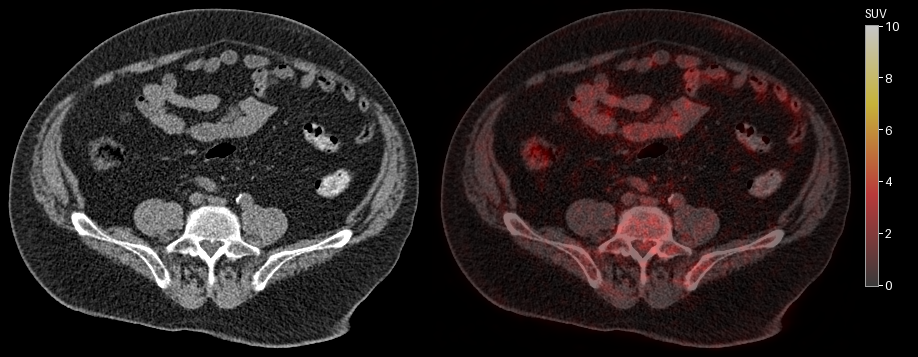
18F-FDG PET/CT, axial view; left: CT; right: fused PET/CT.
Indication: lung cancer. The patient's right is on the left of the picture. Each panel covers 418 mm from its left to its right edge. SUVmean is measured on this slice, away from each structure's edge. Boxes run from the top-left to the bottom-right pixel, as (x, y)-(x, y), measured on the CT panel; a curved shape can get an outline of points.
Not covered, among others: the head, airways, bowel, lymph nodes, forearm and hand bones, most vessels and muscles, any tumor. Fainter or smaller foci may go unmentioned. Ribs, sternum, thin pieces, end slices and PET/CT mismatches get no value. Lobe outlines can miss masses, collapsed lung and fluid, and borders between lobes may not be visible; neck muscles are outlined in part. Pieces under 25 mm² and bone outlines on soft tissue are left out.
Lower abdomen, at the iliac crests.
Structures:
Left iliac artery: (235, 193)-(253, 207)
Right iliac artery: (194, 177)-(214, 190)
Left common iliac vein: (208, 196)-(227, 205)
Right common iliac vein: (189, 193)-(202, 205)
Left paraspinal muscles: (217, 268)-(250, 306); mean SUV 0.6
Right paraspinal muscles: (171, 260)-(205, 306); mean SUV 0.7
Left gluteus medius: (272, 250)-(339, 281); mean SUV 0.8
Right gluteus medius: outline (83, 237) (130, 251) (145, 263) (150, 276) (138, 275) (127, 264) (88, 249) (80, 241); mean SUV 0.6
Left psoas muscle: (242, 205)-(284, 242); mean SUV 0.8
Right psoas muscle: (135, 200)-(182, 235); mean SUV 0.7
Right iliacus muscle: (112, 228)-(142, 242)
Left iliac bone: outline (345, 228) (351, 231) (345, 244) (286, 259) (268, 277) (261, 290) (254, 289) (252, 277) (272, 254) (314, 245); mean SUV 1.5
Right iliac bone: outline (72, 211) (84, 213) (98, 230) (108, 236) (148, 246) (170, 276) (167, 287) (158, 286) (151, 268) (141, 256) (122, 245) (75, 230); mean SUV 1.2
Vertebra: outline (203, 206) (230, 211) (238, 223) (239, 238) (258, 250) (258, 255) (249, 253) (236, 258) (222, 253) (214, 260) (211, 282) (208, 263) (199, 255) (168, 250) (168, 246) (185, 233) (192, 214); mean SUV 1.9